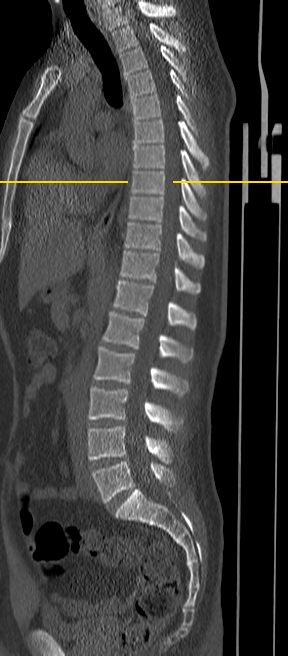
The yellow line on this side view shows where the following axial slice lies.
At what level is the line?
The line crosses the T8 vertebral body.
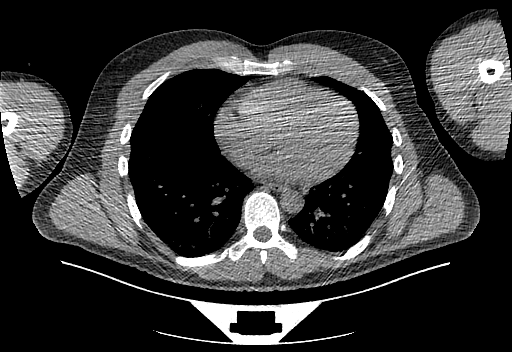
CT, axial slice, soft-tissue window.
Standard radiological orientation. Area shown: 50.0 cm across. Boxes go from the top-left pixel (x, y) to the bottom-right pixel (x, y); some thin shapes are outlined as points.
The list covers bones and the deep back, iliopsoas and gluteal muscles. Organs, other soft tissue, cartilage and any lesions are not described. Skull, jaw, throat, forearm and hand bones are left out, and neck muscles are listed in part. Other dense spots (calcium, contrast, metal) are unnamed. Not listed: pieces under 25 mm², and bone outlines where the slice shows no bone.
| Structure | Location |
|---|---|
| part of T7 | (261, 251) to (265, 262) |
| T8 vertebra | (229, 192) to (296, 259) |
| left 4th rib | (363, 89) to (385, 110) |
| left 5th rib | (394, 129) to (400, 145) |
| left 6th rib | (395, 155) to (402, 173) |
| left 7th rib | (385, 188) to (394, 214) |
| left 8th rib | (338, 237) to (368, 259) |
| right 4th rib | (143, 74) to (168, 97) |
| right 5th rib | (121, 124) to (130, 143) |
| right 6th rib | (118, 157) to (126, 174) |
| right 7th rib | (127, 195) to (140, 227) |
| right 8th rib | outline (231, 246) (226, 256) (207, 264) (186, 265) (180, 264) (177, 260) (180, 257) (200, 258) (218, 255) |
| sternum | (241, 61) to (280, 74) |
| left humerus | (478, 59) to (503, 83) |
| right humerus | (1, 112) to (17, 135) |
| left deep back muscles | (268, 251) to (314, 274) |
| right deep back muscles | (218, 251) to (259, 276) |